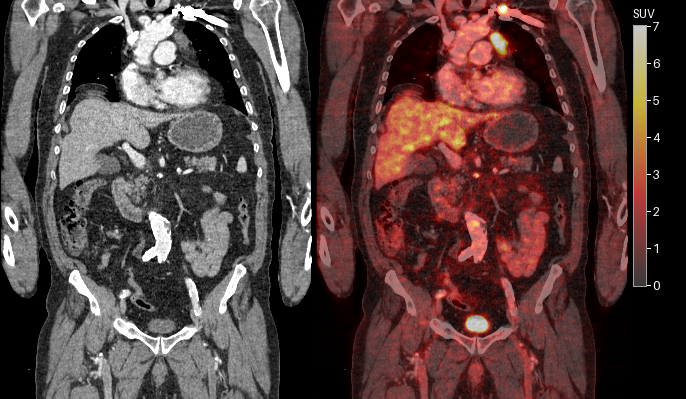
PET/CT with FDG, coronal view; CT on the left, PET fused with CT on the right.
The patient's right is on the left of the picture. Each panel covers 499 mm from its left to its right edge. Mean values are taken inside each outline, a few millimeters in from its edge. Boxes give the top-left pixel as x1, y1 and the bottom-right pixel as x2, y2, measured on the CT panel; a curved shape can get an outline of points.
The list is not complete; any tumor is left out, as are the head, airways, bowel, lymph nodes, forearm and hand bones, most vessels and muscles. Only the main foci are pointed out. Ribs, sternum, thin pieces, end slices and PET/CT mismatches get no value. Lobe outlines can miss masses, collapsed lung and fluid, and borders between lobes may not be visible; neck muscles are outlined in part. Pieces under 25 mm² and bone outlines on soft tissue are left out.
The plane lies in the middle of the trunk.
Bladder x1=147 y1=318 x2=174 y2=332: peak above the display maximum of SUV 7. Gallbladder, x1=94 y1=154 x2=109 y2=172, mean SUV 1.4. Liver, x1=58 y1=96 x2=185 y2=188, mean SUV 3.2. The lower lobe of the left lung is at x1=243 y1=109 x2=246 y2=113. Lower lobe of the right lung at x1=68 y1=88 x2=74 y2=102 and x1=106 y1=92 x2=117 y2=100. The middle lobe of the right lung is at x1=71 y1=66 x2=117 y2=98, mean SUV 0.6. Upper lobe of the left lung, outline 190,21 201,24 217,36 228,56 231,76 240,94 243,110 227,103 225,97 226,89 222,83 204,67 200,67 197,48 193,47 193,40 183,31 185,24, mean SUV 0.5. Upper lobe of the right lung, x1=75 y1=24 x2=125 y2=65, mean SUV 0.5. The pancreas is at x1=185 y1=156 x2=215 y2=172 and x1=131 y1=176 x2=146 y2=202, mean SUV 1.2. Spleen: x1=237 y1=156 x2=246 y2=172. Stomach with its contents x1=167 y1=111 x2=222 y2=152: mean SUV 0.8. The left lobe of the thyroid is at x1=154 y1=0 x2=169 y2=9. Right lobe of the thyroid: x1=130 y1=0 x2=146 y2=10. Heart muscle outline 180,66 198,68 209,81 210,90 207,98 196,107 174,108 169,104 169,102 182,104 193,101 202,92 202,83 199,78 189,73 176,75 175,71: mean SUV 1.4. Left atrium x1=157 y1=76 x2=175 y2=99: mean SUV 2.4. Right atrium x1=120 y1=68 x2=152 y2=104: mean SUV 2.1. Left ventricle, x1=169 y1=74 x2=201 y2=103, mean SUV 2.8. Aorta x1=136 y1=23 x2=170 y2=63 and x1=149 y1=212 x2=170 y2=251 and x1=157 y1=72 x2=161 y2=77: mean SUV 2.5. Left iliac artery, x1=185 y1=278 x2=201 y2=315, mean SUV 1.8. Left common iliac artery at x1=157 y1=252 x2=166 y2=262. The right common iliac artery is at x1=143 y1=250 x2=156 y2=260. The right iliac artery is at x1=120 y1=290 x2=128 y2=296. Left external iliac or femoral vein: x1=190 y1=308 x2=198 y2=324. The right iliac vein is at x1=120 y1=298 x2=126 y2=313. Portal or splenic vein, x1=122 y1=141 x2=144 y2=167 and x1=183 y1=169 x2=192 y2=173, mean SUV 1.9. The pulmonary artery is at x1=152 y1=40 x2=174 y2=63, mean SUV 2.3. The left gluteus minimus is at x1=235 y1=281 x2=243 y2=297 and x1=232 y1=300 x2=237 y2=311. Right gluteus minimus at x1=72 y1=290 x2=81 y2=309. The left iliopsoas muscle is at x1=202 y1=269 x2=232 y2=348, mean SUV 1.0. Right iliopsoas muscle, x1=84 y1=278 x2=117 y2=352, mean SUV 1.1. Left pubis outline 185,326 197,328 199,326 199,328 189,337 179,339 166,354 163,354 161,338 166,338: mean SUV 1.5. Left iliac bone outline 238,263 243,265 245,272 237,280 234,292 226,299 225,310 221,313 219,311 220,301 232,282 232,275: mean SUV 1.0. The right pelvic bone is at outline 115,318 128,321 144,334 157,338 156,354 137,337 127,337 120,333 113,325, mean SUV 1.3. The right iliac bone is at outline 74,269 78,270 79,277 95,298 99,310 98,315 91,310 89,298 79,292 69,281 70,273, mean SUV 1.1. The right clavicle is at x1=82 y1=0 x2=94 y2=4. Left humerus x1=249 y1=0 x2=288 y2=91 and x1=307 y1=183 x2=309 y2=188: mean SUV 0.7. Right humerus, x1=21 y1=0 x2=48 y2=26, mean SUV 1.0. Left scapula: x1=233 y1=0 x2=240 y2=8. The right scapula is at x1=53 y1=2 x2=63 y2=11. The right ribs are at x1=110 y1=16 x2=121 y2=22 and x1=92 y1=27 x2=97 y2=33 and x1=77 y1=40 x2=84 y2=46 and x1=70 y1=55 x2=76 y2=61 and x1=66 y1=71 x2=71 y2=80 and x1=63 y1=86 x2=68 y2=93 and x1=60 y1=101 x2=64 y2=112 and x1=55 y1=124 x2=60 y2=131 and x1=54 y1=145 x2=58 y2=153 and x1=51 y1=171 x2=54 y2=178. Left ribs: x1=183 y1=14 x2=195 y2=20 and x1=206 y1=24 x2=212 y2=29 and x1=219 y1=38 x2=226 y2=44 and x1=229 y1=54 x2=234 y2=59 and x1=233 y1=68 x2=239 y2=77 and x1=240 y1=86 x2=246 y2=93 and x1=246 y1=101 x2=251 y2=112 and x1=252 y1=122 x2=256 y2=129 and x1=254 y1=143 x2=257 y2=150 and x1=258 y1=168 x2=260 y2=176.
A focus of increased uptake lies in the chest, left of the midline, next to the upper lobe of the left lung, at x1=174 y1=33 x2=190 y2=53; peak above the display maximum of SUV 7. A focus of increased uptake lies in the lower neck or upper chest, left of the midline, next to a left rib, at x1=183 y1=4 x2=190 y2=12; peak above the display maximum of SUV 7.